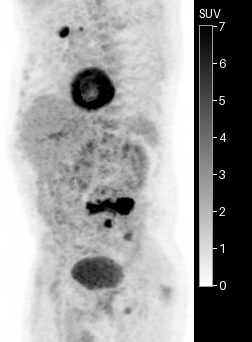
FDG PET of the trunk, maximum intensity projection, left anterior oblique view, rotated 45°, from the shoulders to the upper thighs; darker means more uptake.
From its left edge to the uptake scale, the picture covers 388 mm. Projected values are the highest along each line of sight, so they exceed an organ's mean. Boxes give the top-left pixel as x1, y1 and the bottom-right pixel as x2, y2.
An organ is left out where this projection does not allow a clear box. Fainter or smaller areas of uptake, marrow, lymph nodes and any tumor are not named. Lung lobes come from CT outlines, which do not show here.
[{"structure": "heart", "location": "x1=51 y1=60 x2=116 y2=114", "uptake": "peak over SUV 7, where the scale ends"}, {"structure": "liver", "location": "x1=19 y1=93 x2=101 y2=181", "uptake": "projected value about SUV 2.5"}, {"structure": "spleen", "location": "x1=114 y1=106 x2=160 y2=150", "uptake": "projected value about SUV 2.1"}, {"structure": "left kidney", "location": "x1=112 y1=134 x2=152 y2=199", "uptake": "peak SUV 4.8 in this picture"}, {"structure": "right kidney", "location": "x1=69 y1=129 x2=103 y2=198", "uptake": "peak SUV 5.1 in this picture"}, {"structure": "urinary bladder", "location": "x1=68 y1=256 x2=126 y2=297", "uptake": "peak SUV 6.2 in this picture"}]
There is a focus of increased uptake in the right lung field, in or next to the right upper lobe (peak over SUV 7, where the scale ends), at x1=56 y1=25 x2=70 y2=38. Focal uptake over the spine, at x1=102 y1=218 x2=113 y2=228: peak over SUV 7, where the scale ends. Focal uptake in the chest, right of the midline, at x1=78 y1=25 x2=83 y2=31: peak SUV 5.0 in this picture. Focal uptake over the sacrum, at x1=124 y1=232 x2=132 y2=240: peak SUV 5.0 in this picture.
There is also increased uptake at x1=84 y1=196 x2=135 y2=217 on this projection (peak over SUV 7, where the scale ends).